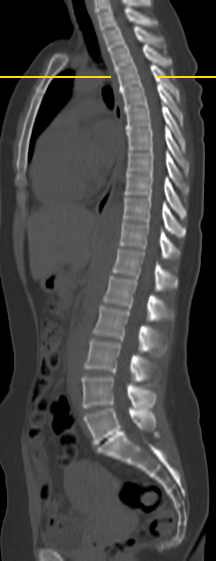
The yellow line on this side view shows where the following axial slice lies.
The line runs through the body of T4.
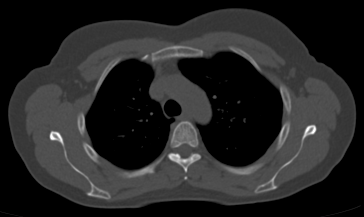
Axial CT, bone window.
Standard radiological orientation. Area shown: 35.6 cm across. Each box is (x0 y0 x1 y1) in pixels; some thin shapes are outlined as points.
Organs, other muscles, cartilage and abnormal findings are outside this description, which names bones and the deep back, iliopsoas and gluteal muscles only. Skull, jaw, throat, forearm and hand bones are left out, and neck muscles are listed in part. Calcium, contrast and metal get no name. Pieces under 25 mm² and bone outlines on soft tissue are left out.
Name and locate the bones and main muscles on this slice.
The T4 vertebra is at (170 121 197 146) and (169 153 200 171). Left 2nd rib at (232 49 260 71). Left 3rd rib at (280 87 289 112). The left 4th rib is at (276 122 288 149). Left 5th rib: (229 166 259 174). Right 2nd rib: (95 59 118 92). Right 3rd rib: (78 113 85 135). The right 4th rib is at (84 142 98 163). Right 5th rib at (124 160 160 175). Sternum at (151 45 201 61). Left scapula: outline 311,124 315,126 315,132 303,140 298,154 278,172 274,180 276,186 255,191 258,185 268,181 294,156 299,149 305,128. Right scapula: outline 51,131 61,135 69,161 97,187 107,191 109,197 87,193 90,189 88,181 67,161 62,145 50,139. Left deep back muscles at (190 162 217 182). Right deep back muscles: (155 164 182 183).